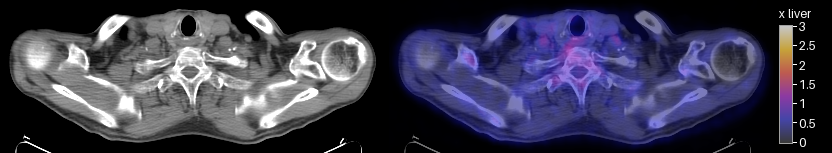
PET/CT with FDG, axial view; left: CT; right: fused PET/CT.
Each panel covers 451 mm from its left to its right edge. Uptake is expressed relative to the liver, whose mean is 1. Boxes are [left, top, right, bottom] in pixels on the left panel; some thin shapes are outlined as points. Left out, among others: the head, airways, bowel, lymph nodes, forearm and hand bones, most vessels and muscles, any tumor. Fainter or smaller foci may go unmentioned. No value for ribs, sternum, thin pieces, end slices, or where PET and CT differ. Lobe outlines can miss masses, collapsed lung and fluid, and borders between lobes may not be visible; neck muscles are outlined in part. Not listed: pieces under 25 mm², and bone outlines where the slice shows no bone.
Level of the thoracic inlet.
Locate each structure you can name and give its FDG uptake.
| Structure | Location | Uptake |
|---|---|---|
| left thyroid lobe | [202, 25, 209, 42] | - |
| right thyroid lobe | [165, 24, 173, 44] | - |
| left deep back muscles | [198, 84, 218, 112] | mean uptake 0.4 times the liver's |
| right deep back muscles | [161, 86, 185, 112] | mean uptake 0.4 times the liver's |
| left clavicle | [248, 13, 273, 33] | - |
| right clavicle | [98, 16, 124, 42] | - |
| left humerus | [321, 38, 366, 80] | mean uptake 0.1 times the liver's |
| right humerus | [26, 43, 52, 69] | - |
| left scapula | outline 288,80 296,82 278,90 260,108 249,108 246,114 236,114 235,107 245,95 270,84 and [290, 41, 325, 78] and outline 309,86 318,91 313,97 289,106 276,117 273,125 262,125 262,119 267,113 283,107 | mean uptake 0.4 times the liver's |
| right scapula | outline 72,45 82,50 86,56 86,74 98,77 129,94 138,104 141,117 121,111 118,99 102,84 86,78 82,67 70,66 57,70 58,62 69,56 and outline 54,84 68,88 89,104 107,112 113,118 114,125 102,122 95,111 60,93 53,87 | mean uptake 0.8 times the liver's |
| vertebrae (parts of three levels) | [178, 47, 199, 55] and [166, 56, 214, 103] and [209, 76, 221, 88] and [159, 78, 171, 91] | mean uptake 0.8 times the liver's |
| right ribs | [137, 54, 174, 74] and [145, 77, 159, 88] | - |
| left ribs | [203, 53, 245, 67] and [218, 72, 247, 88] | - |